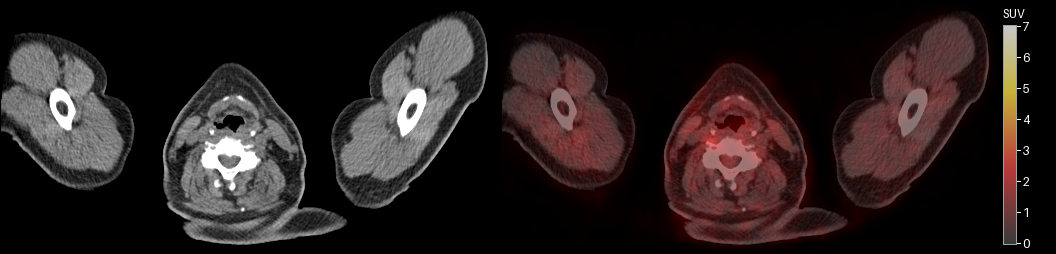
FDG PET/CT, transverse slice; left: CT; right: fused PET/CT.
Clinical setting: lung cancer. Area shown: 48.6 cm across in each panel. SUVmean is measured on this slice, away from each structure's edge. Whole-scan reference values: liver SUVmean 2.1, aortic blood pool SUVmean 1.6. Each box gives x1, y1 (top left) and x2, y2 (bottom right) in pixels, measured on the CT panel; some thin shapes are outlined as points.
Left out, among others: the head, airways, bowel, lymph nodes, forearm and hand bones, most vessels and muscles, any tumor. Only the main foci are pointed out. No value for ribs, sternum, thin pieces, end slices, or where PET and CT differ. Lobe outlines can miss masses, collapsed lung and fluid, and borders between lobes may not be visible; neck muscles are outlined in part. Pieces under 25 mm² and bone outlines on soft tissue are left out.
Middle of the neck.
The left humerus is at x1=397 y1=87 x2=425 y2=136, SUVmean about 0.5. Right humerus x1=50 y1=88 x2=74 y2=130: SUVmean about 0.7. The cervical vertebra is at x1=201 y1=139 x2=257 y2=188, SUVmean about 1.1.